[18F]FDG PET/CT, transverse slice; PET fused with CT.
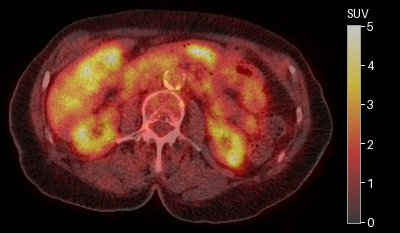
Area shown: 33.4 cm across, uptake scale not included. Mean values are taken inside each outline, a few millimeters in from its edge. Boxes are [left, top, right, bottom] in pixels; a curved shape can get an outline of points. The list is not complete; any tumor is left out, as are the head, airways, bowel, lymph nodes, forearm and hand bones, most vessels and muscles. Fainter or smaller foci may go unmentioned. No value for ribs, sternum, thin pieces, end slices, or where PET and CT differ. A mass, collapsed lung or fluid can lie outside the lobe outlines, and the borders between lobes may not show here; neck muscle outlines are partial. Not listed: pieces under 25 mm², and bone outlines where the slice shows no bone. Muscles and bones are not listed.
Abdomen.
Gallbladder: [100, 57, 125, 76]. Left kidney, [209, 121, 245, 166], SUVmean about 3.2. Right kidney [74, 109, 119, 154]: SUVmean about 3.2. Liver, [48, 38, 134, 140], SUVmean about 2.9. Pancreas [140, 46, 191, 68]: SUVmean about 2.5. The stomach is at [192, 43, 240, 71], SUVmean about 2.8; within 1 cm of its outline or inside it: peak over SUV 5, where the scale ends. Aorta, [163, 67, 185, 86], SUVmean about 2.4. Inferior vena cava, [131, 72, 154, 86], SUVmean about 2.2.
Increased uptake in or close to the left kidney lies at [229, 153, 236, 162]; peak SUV 4.5 in this picture. Increased uptake in or close to the right kidney lies at [77, 129, 84, 140]; peak SUV 4.6 in this picture.
There is a focus of increased uptake at the edge of the gallbladder (peak SUV 4.7 in this picture), at [104, 51, 116, 63].